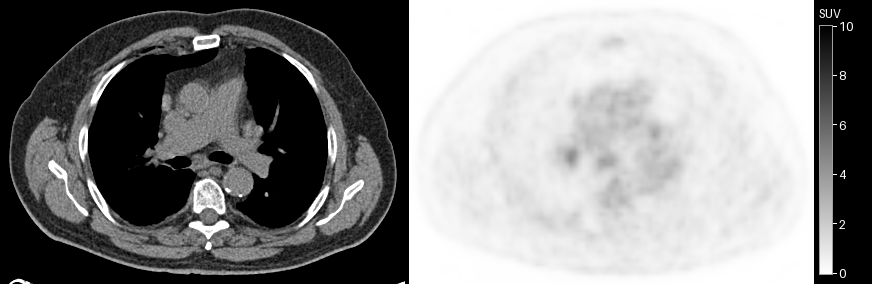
PET/CT with FDG, axial slice; CT on the left, PET in inverted gray scale on the right.
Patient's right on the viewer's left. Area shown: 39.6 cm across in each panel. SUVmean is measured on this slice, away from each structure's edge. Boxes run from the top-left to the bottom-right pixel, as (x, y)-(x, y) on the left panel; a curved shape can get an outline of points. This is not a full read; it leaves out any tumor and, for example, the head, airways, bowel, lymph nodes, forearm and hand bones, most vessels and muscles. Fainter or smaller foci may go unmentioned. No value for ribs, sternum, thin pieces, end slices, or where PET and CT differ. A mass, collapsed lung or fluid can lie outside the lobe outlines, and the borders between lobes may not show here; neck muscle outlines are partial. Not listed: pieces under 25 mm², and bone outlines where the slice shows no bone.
Thoracic level.
Left lower lobe (237, 173)-(320, 226): SUVmean 0.9. Right lower lobe (114, 169)-(194, 225): SUVmean 1.0. Left upper lobe, (244, 49)-(327, 182), SUVmean 0.8. Right upper lobe (87, 50)-(214, 208): SUVmean 0.8. The aorta is at (223, 167)-(253, 196) and (180, 83)-(210, 111), SUVmean 2.1. The pulmonary artery is at outline (229, 80) (237, 81) (240, 86) (239, 102) (234, 112) (236, 128) (267, 158) (265, 169) (252, 171) (244, 166) (217, 137) (187, 151) (166, 154) (163, 149) (166, 137) (197, 113) (207, 110) (217, 87), SUVmean 2.2. Left deep back muscles, (214, 230)-(250, 249), SUVmean 0.9. Right deep back muscles, (163, 229)-(203, 249), SUVmean 1.2. Left scapula: outline (360, 180) (363, 182) (360, 189) (347, 199) (341, 208) (327, 221) (318, 224) (319, 221) (339, 207) (345, 190). Right scapula at outline (51, 161) (65, 171) (68, 191) (86, 211) (86, 214) (78, 209) (67, 194) (64, 180) (49, 168). Sternum: (193, 34)-(219, 50). Vertebrae (parts of two levels) (194, 180)-(223, 212) and (189, 221)-(228, 237) and (206, 241)-(210, 248): SUVmean 2.4. Right ribs: (91, 64)-(122, 105) and (80, 127)-(86, 162) and (89, 181)-(114, 222). The left ribs are at (284, 55)-(316, 91) and (328, 129)-(336, 163) and (298, 187)-(327, 226).